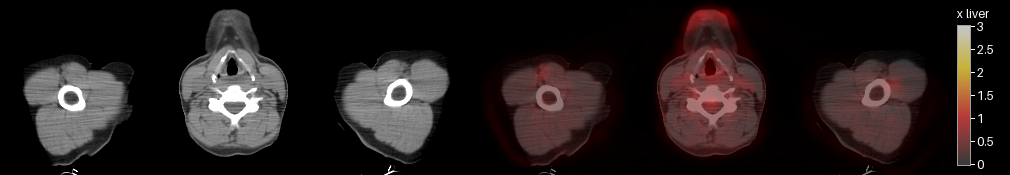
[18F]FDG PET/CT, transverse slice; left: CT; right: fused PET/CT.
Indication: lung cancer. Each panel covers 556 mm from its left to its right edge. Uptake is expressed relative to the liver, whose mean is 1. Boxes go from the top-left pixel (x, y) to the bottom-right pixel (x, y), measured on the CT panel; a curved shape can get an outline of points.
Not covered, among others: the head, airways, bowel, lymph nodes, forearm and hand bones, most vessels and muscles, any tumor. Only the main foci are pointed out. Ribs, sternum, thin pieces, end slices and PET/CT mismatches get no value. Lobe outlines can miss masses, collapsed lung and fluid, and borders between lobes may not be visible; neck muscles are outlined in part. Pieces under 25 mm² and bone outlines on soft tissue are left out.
The slice passes through the middle of the neck.
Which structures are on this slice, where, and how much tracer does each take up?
Outlined structures:
Right deep back muscles (part): (213, 128) to (218, 132)
Left humerus: (384, 79) to (411, 106); mean uptake 0.3 times the liver's
Right humerus: (59, 86) to (84, 111); mean uptake 0.3 times the liver's
Cervical vertebra: (209, 86) to (261, 125)